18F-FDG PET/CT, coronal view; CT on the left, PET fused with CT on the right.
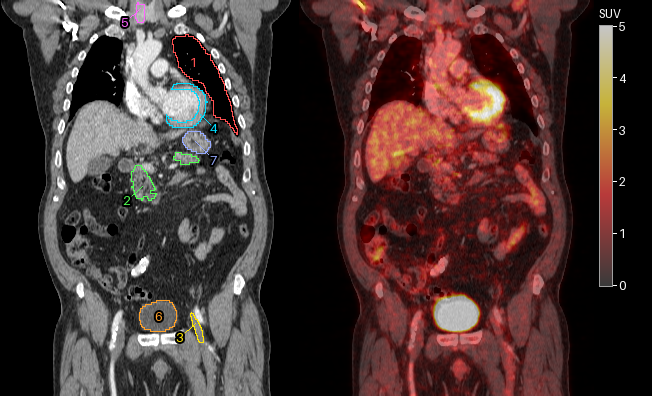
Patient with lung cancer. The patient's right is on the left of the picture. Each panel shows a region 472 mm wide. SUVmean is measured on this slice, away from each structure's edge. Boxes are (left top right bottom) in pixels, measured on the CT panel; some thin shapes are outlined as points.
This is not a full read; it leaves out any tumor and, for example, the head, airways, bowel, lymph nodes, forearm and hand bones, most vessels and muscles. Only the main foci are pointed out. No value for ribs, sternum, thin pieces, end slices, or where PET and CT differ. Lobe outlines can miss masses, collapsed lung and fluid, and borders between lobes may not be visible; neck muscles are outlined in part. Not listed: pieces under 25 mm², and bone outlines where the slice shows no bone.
The plane lies in the middle of the trunk.
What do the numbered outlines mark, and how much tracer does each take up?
1: upper lobe of the left lung, mean SUV 0.5
2: pancreas, mean SUV 1.4
3: left external iliac or femoral vein
4: heart muscle, mean SUV 3.4
5: right lobe of the thyroid
6: bladder, peak above the display maximum of SUV 5
7: stomach with its contents, mean SUV 1.6
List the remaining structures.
Gallbladder: (87 156 111 175); mean SUV 1.9
Liver: (65 101 160 181) and (164 131 182 138); mean SUV 2.1
Lower lobe of the right lung: (70 109 76 117)
Middle lobe of the right lung: (70 81 122 110); mean SUV 0.5
Upper lobe of the right lung: (75 36 121 83); mean SUV 0.5
Left lobe of the thyroid: (145 2 157 22)
Left atrium: (161 99 168 112)
Right atrium: (123 86 157 119); mean SUV 1.4
Left ventricle: (161 90 198 121); mean SUV 3.2
Aorta: (131 41 160 98); mean SUV 1.6
Left external iliac or femoral artery: (194 306 202 322)
Right iliac artery: (131 257 147 275); mean SUV 1.7
Right external iliac or femoral artery: outline 117,312 121,312 121,314 116,325 116,329 114,330 114,346 111,348 110,342 112,335 112,321 114,320
Right external iliac or femoral vein: (115 321 124 346); mean SUV 1.2
IVC: (136 118 150 130)
Portal or splenic vein: (142 163 153 174) and (168 163 177 168) and (125 146 128 151)
Pulmonary artery: (150 58 166 76); mean SUV 1.5
Left iliopsoas muscle: (208 276 233 344); mean SUV 0.8
Right iliopsoas muscle: (86 295 108 342); mean SUV 0.9
Left pubic bone near the pubic tubercle: (161 330 182 344); mean SUV 1.4
Left iliac bone: (234 274 243 294); mean SUV 1.2
Right pubic bone near the pubic tubercle: (137 334 158 344); mean SUV 1.5
Right iliac bone: (76 282 83 297)
Left clavicle: (169 6 185 16); mean SUV 1.0
Right clavicle: (105 6 125 20); mean SUV 0.6
Right ribs: (104 26 113 35) and (90 34 97 42) and (79 51 85 59) and (71 68 77 76) and (67 83 71 93) and (64 99 69 110) and (58 120 63 132) and (56 152 60 166) and (57 176 64 187) and (53 195 57 200)
Left ribs: (174 24 188 35) and (196 34 203 42) and (211 49 218 57) and (218 64 224 72) and (225 79 230 89) and (232 96 238 106) and (238 114 244 128) and (244 143 249 155) and (243 169 249 181)
There is a focus of increased uptake at the level of the lower neck, 14 cm right of the midline (SUV up to 3.5 here), at (57 0 65 8).